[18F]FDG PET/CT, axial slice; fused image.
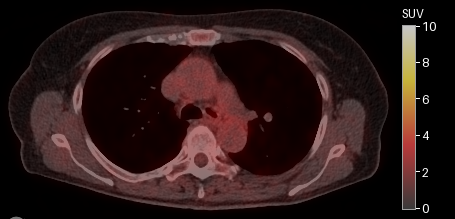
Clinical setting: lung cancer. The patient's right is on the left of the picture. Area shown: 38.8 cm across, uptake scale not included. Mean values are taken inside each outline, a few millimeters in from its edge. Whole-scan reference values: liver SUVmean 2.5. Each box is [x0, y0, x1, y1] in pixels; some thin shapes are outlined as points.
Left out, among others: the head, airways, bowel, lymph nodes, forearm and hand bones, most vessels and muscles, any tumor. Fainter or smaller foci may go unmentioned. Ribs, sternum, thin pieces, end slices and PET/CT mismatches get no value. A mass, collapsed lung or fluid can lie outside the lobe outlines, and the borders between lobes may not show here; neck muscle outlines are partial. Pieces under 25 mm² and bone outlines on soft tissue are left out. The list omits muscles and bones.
The slice passes through the chest.
[{"structure": "left lower lobe", "location": "[230, 143, 295, 174]", "uptake": "SUVmean about 0.7, well below the liver"}, {"structure": "left upper lobe", "location": "[213, 41, 320, 162]", "uptake": "SUVmean about 0.5, well below the liver"}, {"structure": "right upper lobe", "location": "[82, 43, 188, 171]", "uptake": "SUVmean about 0.5, well below the liver"}, {"structure": "aorta", "location": "[179, 58, 215, 99] and [216, 121, 246, 151]", "uptake": "SUVmean about 1.8, below the liver"}, {"structure": "pulmonary artery", "location": "[219, 86, 246, 122]", "uptake": "SUVmean about 1.6, below the liver"}]